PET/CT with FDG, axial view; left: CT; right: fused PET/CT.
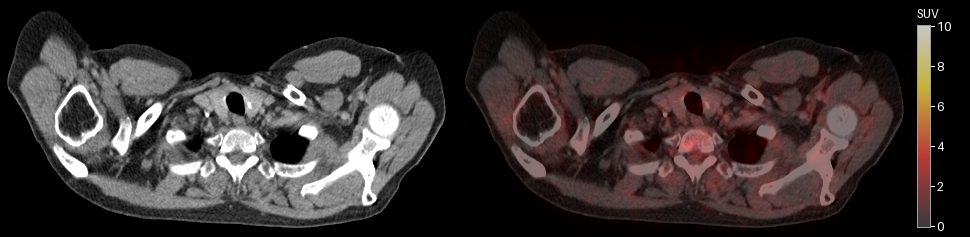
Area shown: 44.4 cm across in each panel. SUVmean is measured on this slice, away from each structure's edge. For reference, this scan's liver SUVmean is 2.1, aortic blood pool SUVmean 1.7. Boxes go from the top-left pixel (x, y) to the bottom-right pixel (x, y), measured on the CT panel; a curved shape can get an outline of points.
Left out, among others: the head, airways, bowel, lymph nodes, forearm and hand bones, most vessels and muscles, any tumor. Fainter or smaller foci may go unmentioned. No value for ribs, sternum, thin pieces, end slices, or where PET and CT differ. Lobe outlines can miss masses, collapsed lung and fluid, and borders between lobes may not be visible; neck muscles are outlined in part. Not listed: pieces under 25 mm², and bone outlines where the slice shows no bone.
The slice passes through the thoracic inlet.
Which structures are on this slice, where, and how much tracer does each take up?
Left upper lobe at (271, 134) to (306, 161). The left thyroid lobe is at (236, 87) to (262, 117), SUVmean 1.2, below the liver. Right thyroid lobe (210, 86) to (235, 118): SUVmean 1.2, below the liver. Left deep back muscles (242, 170) to (273, 198): SUVmean 1.2. Right deep back muscles, (202, 168) to (230, 195), SUVmean 1.0. Left clavicle at (283, 85) to (305, 105). Right clavicle at outline (156, 103) (161, 104) (156, 118) (141, 134) (131, 140) (139, 119). Left humerus (366, 103) to (399, 138): SUVmean 0.4. Right humerus (55, 85) to (102, 146): SUVmean 0.4. Left scapula outline (364, 128) (390, 139) (389, 145) (376, 151) (371, 160) (374, 168) (373, 202) (362, 202) (364, 179) (358, 172) (339, 177) (317, 194) (305, 193) (302, 196) (303, 185) (320, 180) (344, 165) (345, 155) (361, 140): SUVmean 1.1. Right scapula (56, 146) to (86, 177) and (102, 124) to (130, 154): SUVmean 0.8. Vertebrae (parts of two levels), (220, 130) to (255, 152) and outline (219, 156) (226, 158) (233, 165) (244, 164) (250, 158) (258, 160) (248, 167) (237, 181) (226, 167) (217, 163) (216, 158) and (202, 162) to (213, 177) and (259, 162) to (272, 178), SUVmean 2.1. Right ribs: (166, 131) to (185, 143) and (171, 162) to (200, 173). Left ribs: (299, 127) to (316, 138) and (255, 135) to (260, 141) and (272, 162) to (315, 177).